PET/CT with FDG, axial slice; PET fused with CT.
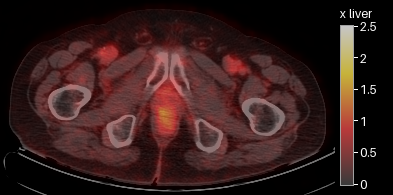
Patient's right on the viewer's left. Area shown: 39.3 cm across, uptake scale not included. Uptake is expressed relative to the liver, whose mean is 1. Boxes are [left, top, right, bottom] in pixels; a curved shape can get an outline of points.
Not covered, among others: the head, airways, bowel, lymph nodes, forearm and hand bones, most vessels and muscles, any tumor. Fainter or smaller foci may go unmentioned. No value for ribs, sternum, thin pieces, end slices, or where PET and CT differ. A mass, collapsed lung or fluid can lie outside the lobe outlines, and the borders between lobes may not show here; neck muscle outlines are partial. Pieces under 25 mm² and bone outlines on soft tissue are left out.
Pelvic level.
Left gluteus maximus, [186, 139, 287, 169], mean uptake 0.2 times the liver's. Right gluteus maximus, [52, 126, 138, 164], mean uptake 0.3 times the liver's. Left iliopsoas [246, 76, 264, 94]: mean uptake 0.3 times the liver's. Right iliopsoas, [70, 62, 93, 83], mean uptake 0.3 times the liver's. Left ischium [195, 118, 222, 152]: mean uptake 0.2 times the liver's. Left pubic bone [170, 52, 189, 99]: mean uptake 0.4 times the liver's. Right ischium, [106, 115, 134, 147], mean uptake 0.2 times the liver's. Right pubic body [145, 51, 167, 93]: mean uptake 0.4 times the liver's. Left femur, [242, 97, 285, 135], mean uptake 0.1 times the liver's. The right femur is at [47, 84, 91, 120], mean uptake 0.2 times the liver's.